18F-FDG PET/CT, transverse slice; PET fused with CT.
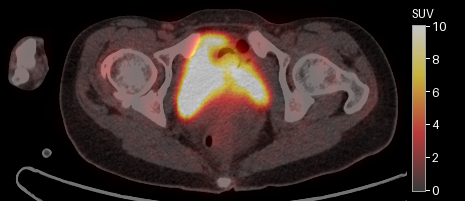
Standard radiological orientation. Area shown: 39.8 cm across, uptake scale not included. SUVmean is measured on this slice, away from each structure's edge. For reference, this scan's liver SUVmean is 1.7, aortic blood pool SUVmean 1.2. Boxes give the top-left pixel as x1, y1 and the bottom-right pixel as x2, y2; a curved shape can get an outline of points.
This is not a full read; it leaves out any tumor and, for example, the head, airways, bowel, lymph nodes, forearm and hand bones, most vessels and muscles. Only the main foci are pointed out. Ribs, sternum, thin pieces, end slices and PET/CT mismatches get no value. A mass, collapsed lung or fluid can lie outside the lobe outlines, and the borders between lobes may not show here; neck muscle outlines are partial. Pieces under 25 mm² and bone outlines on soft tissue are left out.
The slice passes through the pelvis.
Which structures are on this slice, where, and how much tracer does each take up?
The bladder is at x1=181 y1=48 x2=216 y2=108, peak above the display maximum of SUV 10. Left femoral artery at x1=288 y1=31 x2=293 y2=40. The right femoral artery is at x1=158 y1=30 x2=166 y2=38. Left femoral vein at x1=281 y1=33 x2=289 y2=41. The right femoral vein is at x1=165 y1=34 x2=172 y2=41. Left gluteus maximus, x1=244 y1=116 x2=354 y2=172, mean SUV 0.5. Right gluteus maximus, x1=93 y1=111 x2=201 y2=172, mean SUV 0.5. The right gluteus medius is at x1=77 y1=56 x2=95 y2=106, mean SUV 0.5. Right gluteus minimus: x1=90 y1=73 x2=112 y2=103. The left iliopsoas muscle is at x1=296 y1=33 x2=337 y2=58, mean SUV 0.5. Right iliopsoas muscle x1=128 y1=27 x2=158 y2=47: mean SUV 0.7. The left acetabulum, superior pubic ramus and ischium are at outline 252,30 257,30 290,57 285,67 288,88 313,96 313,103 301,119 291,122 285,119 285,96 278,77 280,63 271,49 265,56 258,56 251,48 246,35, mean SUV 0.8. Right pelvic bone around the acetabulum, outline 194,32 201,34 195,52 188,57 177,54 170,64 170,80 162,96 164,126 132,106 123,105 128,96 158,90 162,86 165,67 154,53 175,46, mean SUV 1.1. Coccyx or lowest sacrum at x1=217 y1=173 x2=230 y2=186. Left femur x1=293 y1=54 x2=369 y2=113: mean SUV 0.4. Right femur x1=100 y1=48 x2=156 y2=101: mean SUV 0.7.
Increased uptake in or close to the bladder lies at x1=176 y1=33 x2=269 y2=119; peak above the display maximum of SUV 10.
There is also increased uptake at x1=253 y1=94 x2=269 y2=107 (SUV up to 8.3 here).